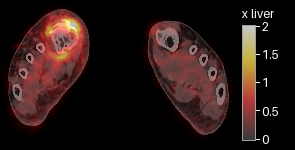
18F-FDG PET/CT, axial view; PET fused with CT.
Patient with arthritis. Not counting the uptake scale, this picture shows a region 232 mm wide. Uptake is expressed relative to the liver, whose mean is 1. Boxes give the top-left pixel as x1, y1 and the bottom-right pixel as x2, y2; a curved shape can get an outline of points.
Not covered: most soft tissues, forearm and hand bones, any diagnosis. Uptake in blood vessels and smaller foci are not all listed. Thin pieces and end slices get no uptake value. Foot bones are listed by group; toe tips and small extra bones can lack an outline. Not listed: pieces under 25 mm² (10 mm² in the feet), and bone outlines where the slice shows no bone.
Ankle or foot level.
[{"structure": "left metatarsal bones", "location": "x1=157 y1=26 x2=179 y2=51 and x1=200 y1=54 x2=217 y2=80 and x1=216 y1=81 x2=225 y2=105 and x1=189 y1=44 x2=197 y2=54", "uptake": "mean uptake 0.1 times the liver's"}, {"structure": "right metatarsal bones", "location": "x1=51 y1=21 x2=77 y2=53 and x1=12 y1=83 x2=22 y2=100 and x1=18 y1=66 x2=27 y2=79 and x1=35 y1=41 x2=45 y2=53 and x1=26 y1=52 x2=33 y2=62"}, {"structure": "right toe bones", "location": "x1=57 y1=18 x2=66 y2=22"}]
There is a focus of increased uptake at the edge of the right metatarsal bones (peak over 2 x liver, where the scale ends), at x1=43 y1=16 x2=81 y2=38. Focal uptake in the right ankle or foot, next to the right metatarsal bones, at x1=48 y1=48 x2=71 y2=61: peak uptake 1.4 times the liver's mean. Blood vessels and other physiologic uptake can look like this, as can disease.